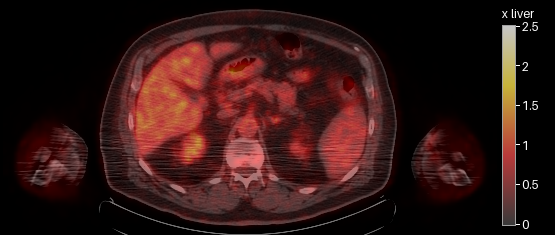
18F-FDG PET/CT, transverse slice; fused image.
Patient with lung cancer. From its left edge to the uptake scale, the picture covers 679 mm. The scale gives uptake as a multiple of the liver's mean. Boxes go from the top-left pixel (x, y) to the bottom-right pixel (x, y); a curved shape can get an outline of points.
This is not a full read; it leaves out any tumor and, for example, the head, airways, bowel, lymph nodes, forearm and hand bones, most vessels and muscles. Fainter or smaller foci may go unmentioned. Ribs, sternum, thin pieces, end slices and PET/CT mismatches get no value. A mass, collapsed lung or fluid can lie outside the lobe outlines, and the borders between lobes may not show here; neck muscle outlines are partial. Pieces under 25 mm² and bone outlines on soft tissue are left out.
Abdomen.
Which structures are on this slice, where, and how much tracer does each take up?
The left adrenal gland is at (268, 116) to (284, 124). Left kidney at (290, 142) to (303, 156). The right kidney is at (183, 136) to (202, 158), mean uptake 1.2 times the liver's. Liver (135, 41) to (240, 154): mean uptake on this slice 1.0 times the whole liver's mean. The pancreas is at (245, 76) to (299, 114), mean uptake 0.7 times the liver's. Spleen, (317, 106) to (366, 177), mean uptake 0.8 times the liver's. Stomach (221, 54) to (265, 80): mean uptake 0.9 times the liver's. The aorta is at (238, 117) to (257, 137), mean uptake 0.8 times the liver's. Inferior vena cava: (218, 108) to (235, 117). The portal and splenic vein is at (229, 88) to (251, 101) and (259, 89) to (273, 103). Left deep back muscles (251, 183) to (300, 209): mean uptake 0.3 times the liver's. Right deep back muscles (192, 184) to (242, 210): mean uptake 0.3 times the liver's. The vertebra is at (227, 145) to (263, 187). The right ribs are at (129, 113) to (132, 129) and (139, 159) to (151, 174) and (209, 178) to (219, 183) and (170, 185) to (185, 192). Left ribs: (369, 120) to (373, 133) and (341, 167) to (357, 181) and (270, 175) to (278, 180) and (299, 188) to (315, 193).